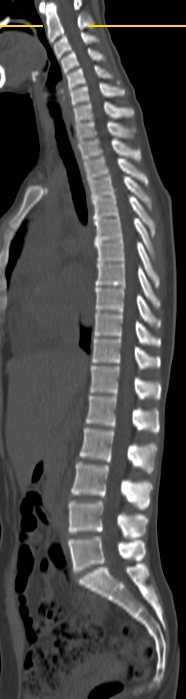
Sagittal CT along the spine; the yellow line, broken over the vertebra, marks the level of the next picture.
Level: C2.
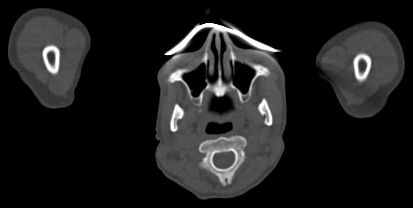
CT, axial slice, bone window.
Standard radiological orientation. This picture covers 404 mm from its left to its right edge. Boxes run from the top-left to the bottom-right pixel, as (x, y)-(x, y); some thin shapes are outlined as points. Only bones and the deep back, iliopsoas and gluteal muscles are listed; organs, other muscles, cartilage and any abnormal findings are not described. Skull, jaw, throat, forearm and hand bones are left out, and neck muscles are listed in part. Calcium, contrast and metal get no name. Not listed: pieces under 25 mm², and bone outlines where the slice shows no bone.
On this slice:
- C2 vertebra: (199, 135)-(246, 185)
- Left humerus: (353, 52)-(371, 82)
- Right humerus: (42, 43)-(59, 75)